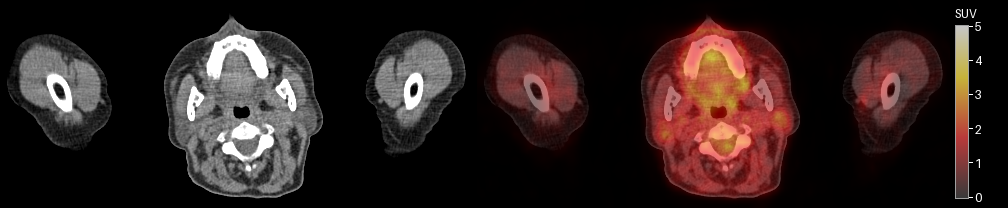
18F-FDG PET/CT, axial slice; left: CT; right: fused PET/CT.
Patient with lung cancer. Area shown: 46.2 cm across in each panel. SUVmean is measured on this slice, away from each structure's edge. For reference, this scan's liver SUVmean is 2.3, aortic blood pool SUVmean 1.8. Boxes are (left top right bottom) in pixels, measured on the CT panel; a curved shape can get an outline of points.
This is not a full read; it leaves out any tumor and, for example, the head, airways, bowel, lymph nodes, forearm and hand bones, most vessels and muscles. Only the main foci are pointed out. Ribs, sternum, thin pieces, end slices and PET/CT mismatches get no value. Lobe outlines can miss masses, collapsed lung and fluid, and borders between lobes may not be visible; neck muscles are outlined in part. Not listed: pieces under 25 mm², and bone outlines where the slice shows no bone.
Level of the upper cervical spine.
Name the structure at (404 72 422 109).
Left humerus, mean SUV 0.8.
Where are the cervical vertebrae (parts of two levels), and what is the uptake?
At (232 123 258 138) and (264 125 274 133) and (218 132 225 141) and (253 136 269 158) and (262 136 272 144) and (224 142 245 161) and (222 145 226 151); mean SUV 2.4.
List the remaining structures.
Right humerus: (46 73 71 111); mean SUV 0.6
There is a focus of increased uptake at the level of the upper neck, over 4 cm in front of the spine (SUV up to 3.5 here), at (228 52 240 61). Focal uptake at the level of the upper neck, left of the midline, in front of the spine, at (264 80 269 88): SUV up to 3.4 here. A focus of increased uptake lies at the level of the upper neck, near the midline, in front of the spine, at (252 100 256 105); SUV up to 3.2 here.